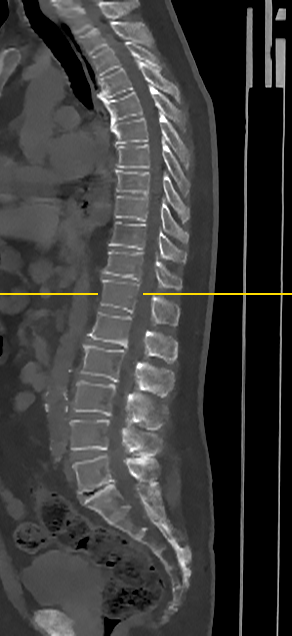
The yellow line on this side view shows where the following axial slice lies.
Level: T12.
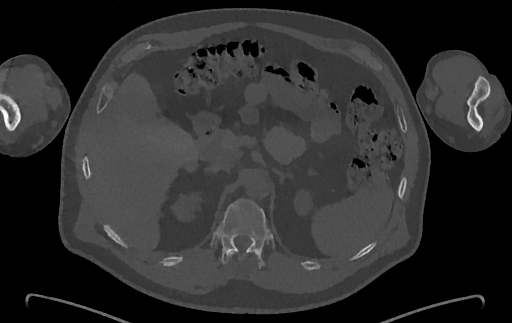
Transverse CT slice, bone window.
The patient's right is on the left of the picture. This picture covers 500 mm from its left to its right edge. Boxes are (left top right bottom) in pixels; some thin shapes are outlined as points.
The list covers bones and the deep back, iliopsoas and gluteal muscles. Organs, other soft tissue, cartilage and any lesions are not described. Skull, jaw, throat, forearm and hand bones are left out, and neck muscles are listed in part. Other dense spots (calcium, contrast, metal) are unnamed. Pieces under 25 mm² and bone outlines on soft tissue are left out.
Labeled structures:
- T12 vertebra: (218 198 268 267)
- Left 8th rib: (397 109 407 132)
- Left 9th rib: (398 178 405 199)
- Left 10th rib: (349 243 374 260)
- Left 11th rib: (300 261 319 269)
- Left 12th rib: (268 235 272 242)
- Right 8th rib: (97 86 111 112)
- Right 9th rib: (83 158 90 180)
- Right 10th rib: (104 226 126 248)
- Right 11th rib: (162 257 182 265)
- Right 12th rib: (213 233 218 242)
- Left humerus: (468 74 490 131)
- Right humerus: (0 91 20 130)
- Left deep back muscles: (248 257 328 291)
- Right deep back muscles: (154 253 236 288)